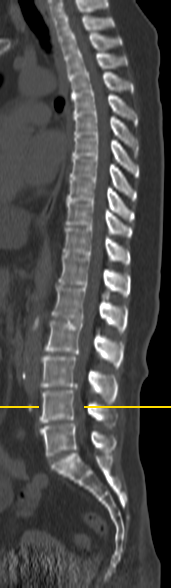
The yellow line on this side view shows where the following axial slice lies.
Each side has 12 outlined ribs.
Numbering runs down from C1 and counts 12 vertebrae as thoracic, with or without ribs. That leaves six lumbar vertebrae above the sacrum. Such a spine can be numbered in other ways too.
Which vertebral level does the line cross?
The line crosses the L5 vertebral body.
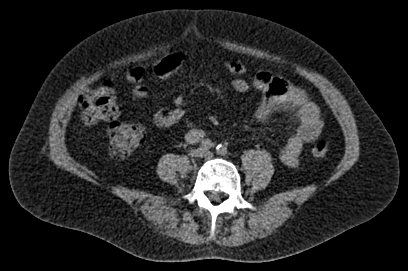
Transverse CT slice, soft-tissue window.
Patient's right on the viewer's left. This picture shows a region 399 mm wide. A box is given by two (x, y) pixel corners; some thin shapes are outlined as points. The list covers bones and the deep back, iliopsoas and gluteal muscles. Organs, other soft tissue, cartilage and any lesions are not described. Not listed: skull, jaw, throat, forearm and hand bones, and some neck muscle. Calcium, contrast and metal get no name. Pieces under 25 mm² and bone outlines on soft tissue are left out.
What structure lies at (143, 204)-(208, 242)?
Right paraspinal muscles.
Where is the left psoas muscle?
At (243, 150)-(271, 191).
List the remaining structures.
L5: (184, 159)-(251, 229)
Left paraspinal muscles: (220, 204)-(286, 245)
Right psoas muscle: (160, 155)-(191, 185)